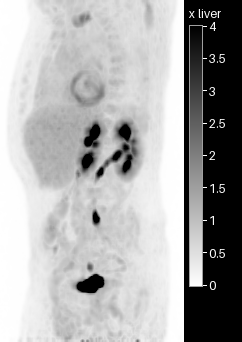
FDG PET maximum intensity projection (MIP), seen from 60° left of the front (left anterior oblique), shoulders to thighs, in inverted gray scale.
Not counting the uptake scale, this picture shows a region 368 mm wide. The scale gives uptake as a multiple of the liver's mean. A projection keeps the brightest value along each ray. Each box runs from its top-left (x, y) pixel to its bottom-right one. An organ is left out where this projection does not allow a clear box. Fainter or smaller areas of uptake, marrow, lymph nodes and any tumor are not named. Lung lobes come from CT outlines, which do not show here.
From top to bottom:
- Heart: (42, 64) to (110, 115); peak uptake 2.2 times the liver's mean
- Liver: (20, 99) to (101, 195); projected value about 1.1 x the liver's mean
- Right kidney: (71, 116) to (108, 185); peak over 4 x liver, where the scale ends
- Left kidney: (105, 121) to (145, 187); peak over 4 x liver, where the scale ends
- Urinary bladder: (70, 274) to (107, 295); peak over 4 x liver, where the scale ends
Focal uptake in the right lung field, in or next to the right upper lobe, at (72, 11) to (92, 27): peak uptake 2.2 times the liver's mean.
Further areas of uptake project over the abdomen or pelvis at (91, 209) to (101, 225) and (87, 264) to (92, 270); brightest of these: peak over 4 x liver, where the scale ends.